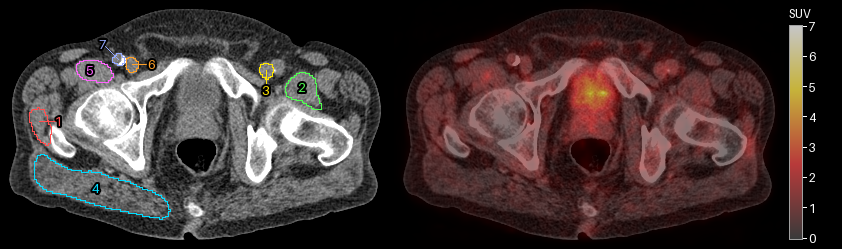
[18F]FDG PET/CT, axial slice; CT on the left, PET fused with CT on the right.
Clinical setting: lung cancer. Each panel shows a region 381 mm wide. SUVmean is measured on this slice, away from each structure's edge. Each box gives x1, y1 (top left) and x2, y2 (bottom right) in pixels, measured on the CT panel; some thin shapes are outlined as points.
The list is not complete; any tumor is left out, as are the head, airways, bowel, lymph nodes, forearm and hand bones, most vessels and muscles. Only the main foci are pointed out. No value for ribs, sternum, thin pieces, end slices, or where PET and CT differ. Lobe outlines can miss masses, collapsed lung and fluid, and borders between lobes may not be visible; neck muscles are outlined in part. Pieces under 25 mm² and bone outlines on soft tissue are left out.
The slice passes through the pelvis.
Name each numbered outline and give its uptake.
1: right gluteus medius, SUVmean 1.0
2: left iliopsoas, SUVmean 1.0
3: left femoral vein
4: right gluteus maximus, SUVmean 0.6
5: right iliopsoas, SUVmean 1.2
6: right femoral vein
7: right femoral artery
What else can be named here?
Urinary bladder: x1=175 y1=73 x2=220 y2=111; peak SUV 5.5 in this picture
Left femoral artery: x1=273 y1=60 x2=284 y2=74
Left gluteus maximus: x1=217 y1=166 x2=356 y2=219; SUVmean 0.6
Left ischium: x1=245 y1=124 x2=276 y2=182; SUVmean 1.1
Left pubic bone: x1=205 y1=58 x2=258 y2=103; SUVmean 1.3
Right acetabulum, superior pubic ramus and ischium: outline 177,58 187,58 193,63 176,77 167,91 154,96 145,106 144,168 137,171 103,143 121,135 139,120 136,103 123,96 125,93 120,86 128,81 136,83 155,77; SUVmean 0.9
Coccyx or lowest sacrum: x1=186 y1=203 x2=201 y2=216
Left femur: x1=265 y1=102 x2=352 y2=165; SUVmean 0.6
Right femur: x1=70 y1=88 x2=132 y2=140 and x1=49 y1=125 x2=73 y2=156; SUVmean 0.6
On PET there is increased uptake at x1=192 y1=87 x2=200 y2=98 and x1=202 y1=90 x2=212 y2=96, in or next to the urinary bladder (brightest of these: peak SUV 5.5 in this picture).